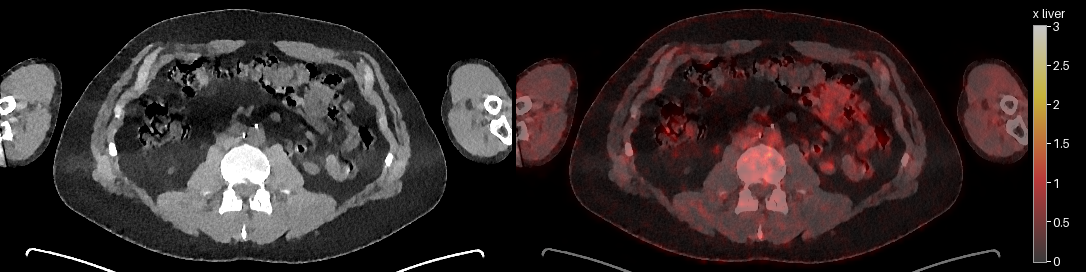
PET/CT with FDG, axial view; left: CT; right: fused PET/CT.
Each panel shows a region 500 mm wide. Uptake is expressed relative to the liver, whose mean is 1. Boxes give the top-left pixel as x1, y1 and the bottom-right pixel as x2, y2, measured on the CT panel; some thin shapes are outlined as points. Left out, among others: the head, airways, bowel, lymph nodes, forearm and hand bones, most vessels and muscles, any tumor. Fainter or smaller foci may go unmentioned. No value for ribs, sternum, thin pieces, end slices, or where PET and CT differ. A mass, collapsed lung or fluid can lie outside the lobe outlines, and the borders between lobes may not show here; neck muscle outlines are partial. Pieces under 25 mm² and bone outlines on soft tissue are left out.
The slice passes through the abdomen.
Aorta, x1=245 y1=127 x2=264 y2=144, mean uptake 0.9 times the liver's. Inferior vena cava at x1=218 y1=133 x2=238 y2=147. Left deep back muscles x1=252 y1=197 x2=328 y2=241: mean uptake 0.2 times the liver's. Right deep back muscles x1=163 y1=202 x2=240 y2=241: mean uptake 0.2 times the liver's. Left psoas, x1=268 y1=146 x2=300 y2=187, mean uptake 0.2 times the liver's. Right psoas, x1=189 y1=151 x2=220 y2=190, mean uptake 0.2 times the liver's. Vertebrae (parts of two levels) x1=219 y1=145 x2=272 y2=213 and x1=201 y1=190 x2=212 y2=195 and x1=281 y1=190 x2=291 y2=195 and x1=252 y1=197 x2=261 y2=210 and x1=230 y1=199 x2=240 y2=210: mean uptake 0.7 times the liver's. Right rib: x1=109 y1=142 x2=116 y2=155. Left rib at x1=386 y1=154 x2=391 y2=164.